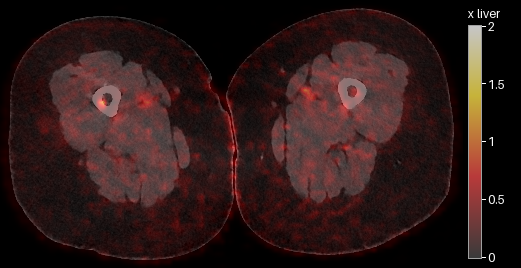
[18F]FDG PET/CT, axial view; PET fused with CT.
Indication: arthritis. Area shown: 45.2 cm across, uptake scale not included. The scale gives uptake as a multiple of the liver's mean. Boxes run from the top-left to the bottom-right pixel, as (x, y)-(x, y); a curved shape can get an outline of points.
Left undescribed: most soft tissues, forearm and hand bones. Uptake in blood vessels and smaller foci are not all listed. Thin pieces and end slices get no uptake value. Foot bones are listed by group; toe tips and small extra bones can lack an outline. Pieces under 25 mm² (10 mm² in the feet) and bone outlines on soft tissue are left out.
Thighs.
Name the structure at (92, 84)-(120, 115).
Right femur, mean uptake 0.3 times the liver's.
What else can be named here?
Left femur: (338, 77)-(366, 108); mean uptake 0.3 times the liver's